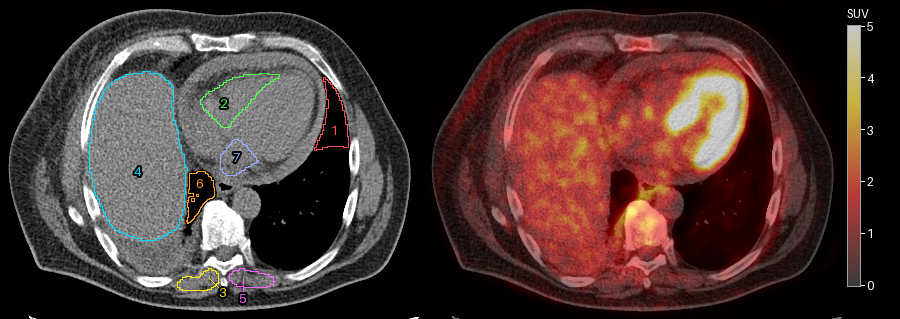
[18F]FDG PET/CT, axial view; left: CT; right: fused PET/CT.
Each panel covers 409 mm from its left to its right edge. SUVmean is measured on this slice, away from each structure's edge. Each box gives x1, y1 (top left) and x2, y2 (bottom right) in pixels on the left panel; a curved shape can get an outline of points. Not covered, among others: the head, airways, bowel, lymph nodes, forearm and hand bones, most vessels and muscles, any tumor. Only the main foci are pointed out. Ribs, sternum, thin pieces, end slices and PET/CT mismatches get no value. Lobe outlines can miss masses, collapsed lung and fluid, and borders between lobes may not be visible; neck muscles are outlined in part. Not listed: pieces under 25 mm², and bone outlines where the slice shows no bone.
Level of the lung bases and upper abdomen.
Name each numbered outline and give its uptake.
1: left upper lobe, SUVmean about 0.5, well below the liver
2: right ventricle, SUVmean about 1.6, below the liver
3: right deep back muscles, SUVmean about 1.0
4: liver, SUVmean about 1.9
5: left deep back muscles, SUVmean about 0.8
6: right lower lobe
7: left atrium, SUVmean about 1.9, similar to the liver
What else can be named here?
Left lower lobe: x1=250 y1=147 x2=348 y2=269; SUVmean about 0.5, well below the liver
Myocardium: outline 294,73 310,77 316,93 307,156 295,167 285,167 282,163 262,164 262,160 287,153 296,144 308,107 305,82 288,79 268,96 253,118 233,131 233,135 229,127 266,85 283,74; over SUV 5, where the scale ends
Right atrium: x1=179 y1=102 x2=225 y2=155; SUVmean about 1.7, similar to the liver
Left ventricle: x1=234 y1=80 x2=308 y2=161; SUVmean about 3.9, well above the liver
Aorta: x1=232 y1=188 x2=261 y2=218; SUVmean about 1.2, below the liver
Right scapula: x1=70 y1=208 x2=82 y2=223
Sternum: x1=195 y1=36 x2=231 y2=50
Vertebrae (parts of two levels): x1=203 y1=202 x2=245 y2=249 and x1=204 y1=258 x2=242 y2=274 and x1=221 y1=278 x2=226 y2=287; SUVmean about 1.7
Right ribs: outline 125,50 128,55 111,68 94,100 87,141 82,149 83,116 92,91 115,56 and x1=85 y1=187 x2=99 y2=219 and x1=97 y1=230 x2=119 y2=264 and x1=139 y1=277 x2=171 y2=286
Left ribs: outline 309,47 312,47 324,60 338,80 341,89 337,89 333,82 311,59 316,59 317,54 and x1=349 y1=140 x2=358 y2=175 and x1=343 y1=190 x2=356 y2=227 and x1=242 y1=240 x2=251 y2=260 and outline 331,251 335,251 332,258 316,272 299,280 286,276 303,270
There is a focus of increased uptake in the chest, right of the midline, next to the spine and the right lower lobe (peak SUV 3.5 in this picture), at x1=199 y1=206 x2=206 y2=221. Focal uptake in the chest, near the midline, next to the spine and the right lower lobe, at x1=211 y1=190 x2=220 y2=203: peak SUV 3.4 in this picture. At the edge of a vertebra, degenerative change or muscle can take up FDG; infection, inflammation or a tumor can look the same.